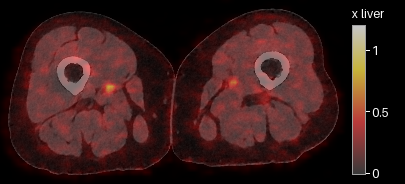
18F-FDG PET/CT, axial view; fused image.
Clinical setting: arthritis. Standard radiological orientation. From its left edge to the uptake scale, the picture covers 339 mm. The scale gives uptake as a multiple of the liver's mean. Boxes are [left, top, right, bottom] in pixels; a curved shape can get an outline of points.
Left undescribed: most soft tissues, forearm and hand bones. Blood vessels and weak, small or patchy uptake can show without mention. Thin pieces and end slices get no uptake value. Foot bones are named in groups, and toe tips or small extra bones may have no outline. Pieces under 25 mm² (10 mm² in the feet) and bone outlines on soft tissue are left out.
The slice passes through the thighs.
| Structure | Location | Uptake |
|---|---|---|
| left femur | [255, 50, 290, 89] | mean uptake 0.1 times the liver's |
| right femur | [56, 55, 91, 93] | mean uptake 0.1 times the liver's |